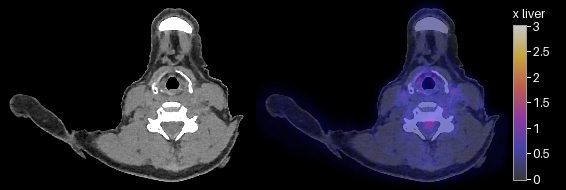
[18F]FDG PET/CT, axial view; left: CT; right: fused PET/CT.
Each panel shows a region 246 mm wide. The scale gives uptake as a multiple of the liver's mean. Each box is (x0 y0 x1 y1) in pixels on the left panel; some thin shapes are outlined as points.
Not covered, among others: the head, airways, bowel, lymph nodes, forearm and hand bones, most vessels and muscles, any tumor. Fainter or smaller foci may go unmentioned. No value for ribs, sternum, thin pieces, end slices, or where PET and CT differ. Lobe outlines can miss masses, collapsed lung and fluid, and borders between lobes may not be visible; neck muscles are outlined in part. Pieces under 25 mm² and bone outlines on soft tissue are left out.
Level of the lower cervical spine.
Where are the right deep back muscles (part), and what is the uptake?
At (145 142 164 158); mean uptake 0.3 times the liver's.
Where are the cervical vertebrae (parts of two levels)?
At (165 101 176 106) and (146 107 198 137).
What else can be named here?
Left deep back muscles (part): (181 139 198 158); mean uptake 0.3 times the liver's